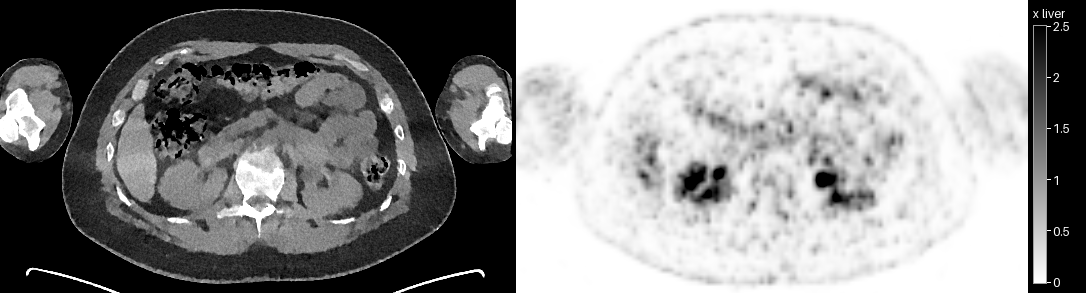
18F-FDG PET/CT, transverse slice; CT on the left, PET in inverted gray scale on the right.
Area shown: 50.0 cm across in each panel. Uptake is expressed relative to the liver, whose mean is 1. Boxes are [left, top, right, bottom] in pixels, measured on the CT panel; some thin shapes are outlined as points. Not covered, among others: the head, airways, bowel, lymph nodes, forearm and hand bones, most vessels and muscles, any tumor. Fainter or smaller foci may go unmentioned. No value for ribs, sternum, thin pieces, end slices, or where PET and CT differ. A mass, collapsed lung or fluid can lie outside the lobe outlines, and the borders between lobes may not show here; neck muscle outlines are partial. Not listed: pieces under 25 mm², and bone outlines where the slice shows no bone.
Abdominal level.
[{"structure": "left kidney", "location": "[302, 173, 361, 212]", "uptake": "mean uptake 1.4 times the liver's"}, {"structure": "right kidney", "location": "[158, 160, 225, 207]", "uptake": "mean uptake 2.0 times the liver's"}, {"structure": "liver", "location": "[116, 105, 154, 201]", "uptake": "here 0.8 times the whole liver's mean"}, {"structure": "pancreas", "location": "[219, 117, 251, 138]"}, {"structure": "aorta", "location": "[259, 131, 278, 149]", "uptake": "mean uptake 1.0 times the liver's"}, {"structure": "inferior vena cava", "location": "[223, 140, 240, 155]"}, {"structure": "left deep back muscles", "location": "[264, 218, 337, 251]", "uptake": "mean uptake 0.2 times the liver's"}, {"structure": "right deep back muscles", "location": "[175, 222, 254, 251]", "uptake": "mean uptake 0.2 times the liver's"}, {"structure": "left psoas", "location": "[283, 174, 294, 200]"}, {"structure": "right psoas", "location": "[224, 180, 237, 200]"}, {"structure": "left humerus", "location": "[471, 97, 504, 144]", "uptake": "mean uptake 0.2 times the liver's"}, {"structure": "right humerus", "location": "[6, 88, 43, 149]", "uptake": "mean uptake 0.2 times the liver's"}, {"structure": "vertebra", "location": "[235, 165, 283, 198] and [242, 206, 272, 238] and [219, 208, 238, 216]", "uptake": "mean uptake 0.6 times the liver's"}, {"structure": "right ribs", "location": "[112, 111, 123, 125] and [107, 145, 113, 160] and [117, 188, 130, 205] and [169, 218, 188, 222]"}, {"structure": "left ribs", "location": "[381, 100, 393, 111] and [395, 126, 404, 139] and [400, 160, 405, 174] and [380, 197, 390, 210] and [332, 218, 353, 224]"}]
Increased uptake in or close to the left kidney lies at [300, 172, 320, 187] and [315, 189, 332, 202]; brightest of these: peak above 2.5 times the liver's mean, the top of the scale. Increased uptake in or close to the right kidney lies at [166, 167, 189, 194], [180, 186, 202, 200] and [197, 167, 208, 182]; highest among them: peak above 2.5 times the liver's mean, the top of the scale.